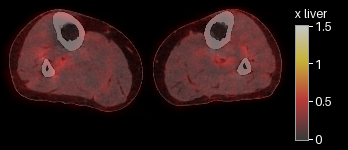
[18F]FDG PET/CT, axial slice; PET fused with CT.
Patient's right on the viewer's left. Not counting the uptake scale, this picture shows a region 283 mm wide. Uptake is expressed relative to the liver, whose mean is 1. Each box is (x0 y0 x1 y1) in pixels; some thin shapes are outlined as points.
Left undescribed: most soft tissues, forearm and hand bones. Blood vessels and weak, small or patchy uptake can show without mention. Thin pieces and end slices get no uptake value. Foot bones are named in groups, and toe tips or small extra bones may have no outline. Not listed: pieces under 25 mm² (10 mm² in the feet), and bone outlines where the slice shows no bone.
The slice passes through the lower legs.
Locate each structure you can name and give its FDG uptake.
[{"structure": "left fibula", "location": "(237 59 250 74)"}, {"structure": "right fibula", "location": "(41 59 54 76)"}, {"structure": "left tibia", "location": "(204 11 233 48)", "uptake": "mean uptake 0.1 times the liver's"}, {"structure": "right tibia", "location": "(52 11 84 50)", "uptake": "mean uptake 0.1 times the liver's"}]